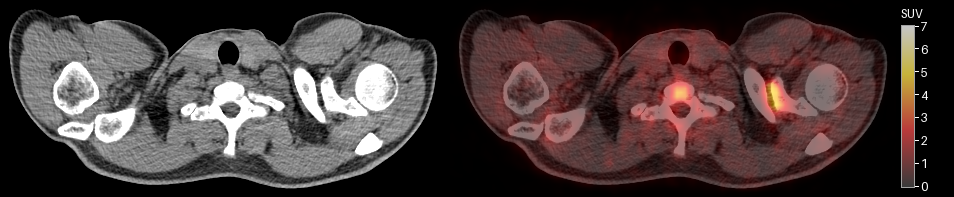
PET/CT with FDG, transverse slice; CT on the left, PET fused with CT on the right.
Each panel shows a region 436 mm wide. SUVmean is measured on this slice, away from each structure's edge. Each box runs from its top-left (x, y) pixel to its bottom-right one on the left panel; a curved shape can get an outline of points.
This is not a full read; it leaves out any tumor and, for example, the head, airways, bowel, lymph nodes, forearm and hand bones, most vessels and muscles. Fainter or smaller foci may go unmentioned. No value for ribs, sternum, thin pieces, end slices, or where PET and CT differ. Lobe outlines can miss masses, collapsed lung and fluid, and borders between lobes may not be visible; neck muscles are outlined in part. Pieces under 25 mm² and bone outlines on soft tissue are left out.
The slice passes through the thoracic inlet.
The left lobe of the thyroid is at (241, 47) to (253, 66). Right lobe of the thyroid: (205, 46) to (217, 72). The left paraspinal muscles are at (239, 120) to (267, 152), mean SUV 1.1. The right paraspinal muscles are at (192, 122) to (224, 147), mean SUV 0.9. Left clavicle (294, 67) to (326, 122): mean SUV 0.7. Right clavicle (95, 107) to (135, 141): mean SUV 0.9. Left humerus, (355, 63) to (397, 111), mean SUV 0.5. The right humerus is at (53, 61) to (98, 115), mean SUV 0.6. The left scapula is at (321, 79) to (370, 116) and (356, 133) to (382, 154), mean SUV 0.9 away from the focus. The right scapula is at (59, 118) to (95, 139), mean SUV 0.6. The vertebrae (parts of two levels) are at (214, 82) to (244, 101) and outline (243, 97) (252, 105) (267, 106) (268, 111) (267, 115) (248, 116) (239, 123) (233, 137) (233, 153) (229, 153) (225, 150) (229, 144) (229, 131) (218, 116) (202, 119) (192, 119) (191, 116) (195, 108) (213, 105) (216, 99) (221, 102) (216, 105) (222, 115) (234, 119) (242, 108) (237, 100), mean SUV 1.6. The right rib is at (182, 103) to (196, 113). Left rib at (254, 95) to (284, 109).
Focal uptake at the edge of the left scapula, at (315, 82) to (329, 110): SUV up to 4.8 here.